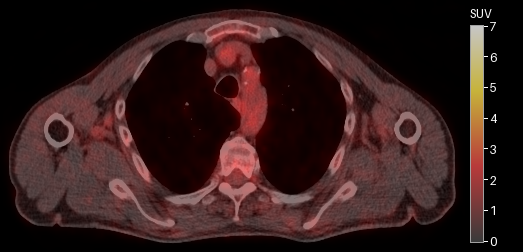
[18F]FDG PET/CT, axial view; fused image.
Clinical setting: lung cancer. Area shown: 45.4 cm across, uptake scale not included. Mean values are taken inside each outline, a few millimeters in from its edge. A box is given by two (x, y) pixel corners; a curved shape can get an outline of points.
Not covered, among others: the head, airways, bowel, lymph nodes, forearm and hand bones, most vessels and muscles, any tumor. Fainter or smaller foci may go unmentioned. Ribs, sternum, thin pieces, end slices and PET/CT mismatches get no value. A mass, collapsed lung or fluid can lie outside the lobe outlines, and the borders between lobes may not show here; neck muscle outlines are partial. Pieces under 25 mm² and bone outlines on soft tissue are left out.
Chest.
Outlined structures:
- Left lower lobe: (256, 143)-(328, 192); SUVmean 0.4
- Left upper lobe: (253, 38)-(345, 160); SUVmean 0.4
- Right upper lobe: (126, 43)-(238, 191); SUVmean 0.4
- Aorta: (241, 84)-(266, 134); SUVmean 2.0
- Left deep back muscles: (243, 195)-(272, 217); SUVmean 1.0
- Right deep back muscles: (201, 197)-(232, 219); SUVmean 0.8
- Left humerus: (394, 112)-(420, 143); SUVmean 0.6
- Right humerus: (44, 112)-(73, 146); SUVmean 0.5
- Left scapula: outline (347, 181) (355, 184) (353, 194) (345, 200) (332, 201) (317, 221) (306, 228) (304, 224) (312, 220); SUVmean 1.1
- Right scapula: outline (116, 177) (126, 184) (149, 216) (162, 221) (170, 219) (173, 223) (169, 226) (156, 223) (146, 217) (131, 198) (116, 195) (109, 185) (110, 180); SUVmean 1.0
- Sternum: (203, 20)-(262, 41)
- Vertebrae (parts of three levels): (224, 137)-(254, 151) and (219, 150)-(254, 177) and outline (247, 183) (254, 184) (255, 188) (247, 192) (240, 200) (236, 213) (235, 201) (221, 191) (219, 186) (228, 184) (232, 189) (238, 189) and (203, 195)-(212, 203); SUVmean 1.8
- Right ribs: (133, 55)-(151, 80) and (116, 100)-(125, 119) and (119, 127)-(131, 145) and (133, 155)-(149, 182) and outline (216, 176) (216, 185) (196, 202) (176, 203) (167, 199) (198, 192) (209, 186)
- Left ribs: (315, 50)-(331, 69) and (341, 83)-(352, 103) and (344, 113)-(354, 134) and (329, 147)-(343, 174) and (269, 191)-(309, 202)